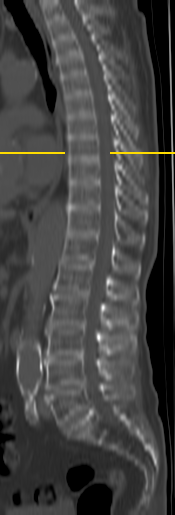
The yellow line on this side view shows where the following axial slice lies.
The slice is at T8.
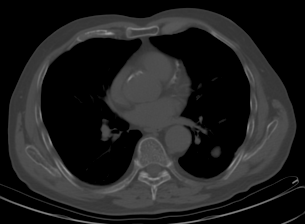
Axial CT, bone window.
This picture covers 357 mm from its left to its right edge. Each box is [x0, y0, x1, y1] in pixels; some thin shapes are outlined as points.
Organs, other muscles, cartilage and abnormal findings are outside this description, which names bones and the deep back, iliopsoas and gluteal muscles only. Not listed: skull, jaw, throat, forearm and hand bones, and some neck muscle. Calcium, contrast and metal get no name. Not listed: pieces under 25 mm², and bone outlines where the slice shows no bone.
Part of T7 at [150, 185, 156, 199]. The T8 vertebra is at [137, 137, 168, 167] and [138, 173, 170, 185]. The left 4th rib is at [213, 32, 234, 48]. The left 5th rib is at [245, 68, 254, 85]. Left 6th rib: [250, 97, 256, 111]. Left 7th rib: [247, 121, 253, 137]. Left 8th rib at [222, 154, 241, 179]. The right 5th rib is at [37, 66, 46, 87]. Right 6th rib: [35, 108, 41, 124]. The right 7th rib is at [43, 135, 52, 151]. Right 8th rib: [57, 162, 77, 187]. Right 9th rib at [107, 169, 138, 191]. The sternum is at [127, 26, 159, 37]. Left scapula: [242, 121, 277, 160]. Right scapula: outline 28,146 33,147 39,153 39,160 42,164 54,169 58,175 52,175 44,167 36,163 25,150. Left deep back muscles at [158, 183, 191, 199]. Right deep back muscles: [121, 185, 149, 202].